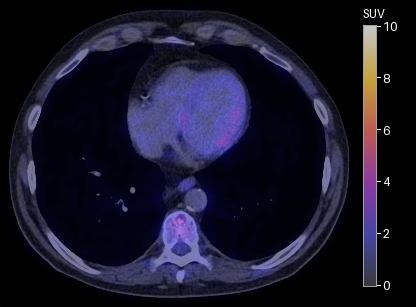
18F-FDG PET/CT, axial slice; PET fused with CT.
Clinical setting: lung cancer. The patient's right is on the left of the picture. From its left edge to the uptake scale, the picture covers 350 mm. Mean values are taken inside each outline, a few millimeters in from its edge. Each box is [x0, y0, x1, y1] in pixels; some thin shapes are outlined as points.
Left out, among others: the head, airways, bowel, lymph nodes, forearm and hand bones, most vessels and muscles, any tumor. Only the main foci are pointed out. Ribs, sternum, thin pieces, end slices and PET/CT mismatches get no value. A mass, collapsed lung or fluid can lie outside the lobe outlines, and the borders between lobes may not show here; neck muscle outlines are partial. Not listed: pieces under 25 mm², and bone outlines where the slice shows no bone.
The slice passes through the chest.
| Structure | Location | Uptake |
|---|---|---|
| left lower lobe | [196, 89, 324, 259] | SUVmean about 0.3 |
| right lower lobe | [32, 139, 165, 264] | SUVmean about 0.3 |
| right middle lobe | [32, 43, 151, 147] | SUVmean about 0.2 |
| left upper lobe | outline 214,45 242,46 258,52 284,69 298,88 283,91 251,119 251,92 242,74 230,62 202,50 | SUVmean about 0.2 |
| myocardium | outline 217,68 233,69 242,77 250,96 250,113 238,141 227,152 208,156 203,151 222,142 236,125 242,107 239,85 230,76 216,76 205,88 198,110 188,123 185,138 179,123 197,83 | SUVmean about 1.9 |
| left atrium | [182, 140, 202, 161] | - |
| right atrium | [123, 99, 176, 158] | SUVmean about 1.2 |
| left ventricle | [186, 76, 241, 150] | SUVmean about 1.7 |
| right ventricle | [148, 66, 211, 125] | SUVmean about 1.3 |
| aorta | [185, 189, 207, 212] | SUVmean about 1.1 |
| left deep back muscles | [186, 265, 239, 282] | SUVmean about 0.8 |
| right deep back muscles | [131, 265, 176, 284] | SUVmean about 0.8 |
| sternum | [163, 37, 180, 42] | - |
| vertebrae (parts of two levels) | [151, 211, 211, 270] and [177, 270, 182, 281] | SUVmean about 2.6 |
| right ribs | [55, 56, 82, 78] and [28, 106, 39, 130] and [28, 162, 36, 193] and outline 49,233 53,234 85,265 99,273 86,272 72,264 54,247 49,239 | - |
| left ribs | [260, 48, 292, 71] and [314, 100, 327, 125] and [322, 157, 328, 193] and outline 300,237 304,237 301,244 287,258 272,267 252,269 251,266 267,262 | - |